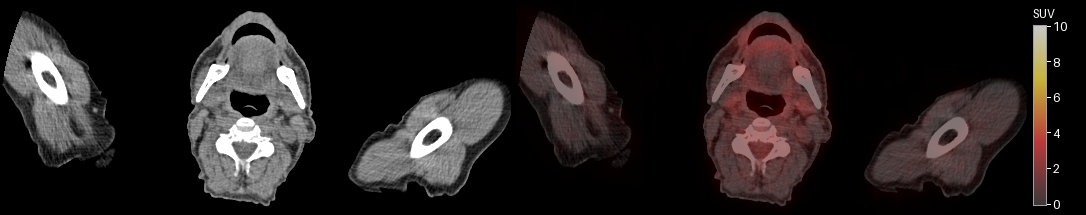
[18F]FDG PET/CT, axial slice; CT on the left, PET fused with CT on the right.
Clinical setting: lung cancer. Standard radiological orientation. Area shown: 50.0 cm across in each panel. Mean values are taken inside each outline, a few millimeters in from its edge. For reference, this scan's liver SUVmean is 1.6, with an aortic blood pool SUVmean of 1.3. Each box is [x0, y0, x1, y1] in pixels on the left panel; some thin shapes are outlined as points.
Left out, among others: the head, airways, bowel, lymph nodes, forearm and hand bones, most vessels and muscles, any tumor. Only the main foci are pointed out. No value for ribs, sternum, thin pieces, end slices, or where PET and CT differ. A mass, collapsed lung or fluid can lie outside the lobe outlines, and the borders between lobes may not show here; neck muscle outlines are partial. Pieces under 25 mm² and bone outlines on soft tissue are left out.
Level of the middle cervical spine.
[{"structure": "left humerus", "location": "[410, 117, 451, 159]", "uptake": "SUVmean 0.6"}, {"structure": "right humerus", "location": "[31, 52, 68, 104]", "uptake": "SUVmean 0.7"}, {"structure": "cervical vertebrae (parts of two levels)", "location": "[237, 118, 253, 125] and outline 232,126 240,132 251,132 257,126 259,136 270,138 268,140 273,144 273,151 268,156 246,160 258,144 254,140 232,140 230,145 240,160 236,174 234,158 217,148 220,135 227,135", "uptake": "SUVmean 1.3"}]